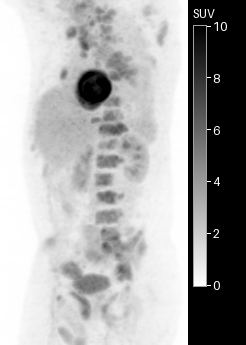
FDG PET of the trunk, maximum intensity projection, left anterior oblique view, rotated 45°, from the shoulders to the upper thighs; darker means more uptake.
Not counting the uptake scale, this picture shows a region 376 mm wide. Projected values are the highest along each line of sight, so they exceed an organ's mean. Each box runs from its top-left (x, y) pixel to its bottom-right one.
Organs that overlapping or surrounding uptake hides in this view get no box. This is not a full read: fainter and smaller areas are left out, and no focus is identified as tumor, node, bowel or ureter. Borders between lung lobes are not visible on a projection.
Organs that stand out:
- Heart: (57, 62) to (115, 117); peak above SUV 10, the top of the scale
- Liver: (30, 84) to (104, 173); projected value about SUV 2.6
- Spleen: (120, 110) to (157, 150); projected value about SUV 2.1
- Left kidney: (113, 133) to (152, 188); peak SUV 5.6 in this picture
- Right kidney: (68, 140) to (99, 200); peak SUV 4.7 in this picture
- Urinary bladder: (69, 272) to (111, 305); peak SUV 5.8 in this picture
Increased uptake in the chest, right of the midline covers (77, 15) to (91, 51) (peak SUV 7.1 in this picture). An area of increased uptake lies over the spine, covering (97, 122) to (128, 136); peak SUV 7.0 in this picture. An area of increased uptake lies in the chest, left of the midline, covering (104, 50) to (138, 74); peak SUV 5.6 in this picture. Focal uptake in the chest, left of the midline, at (123, 74) to (135, 86): peak SUV 5.6 in this picture. Increased uptake in the chest, near the midline covers (71, 0) to (105, 24) (peak SUV 5.5 in this picture). A focus of increased uptake lies in the chest, left of the midline, at (90, 116) to (104, 123); peak SUV 5.3 in this picture. At the edge of a vertebra, degenerative change or muscle can take up FDG; infection, inflammation or a tumor can look the same.